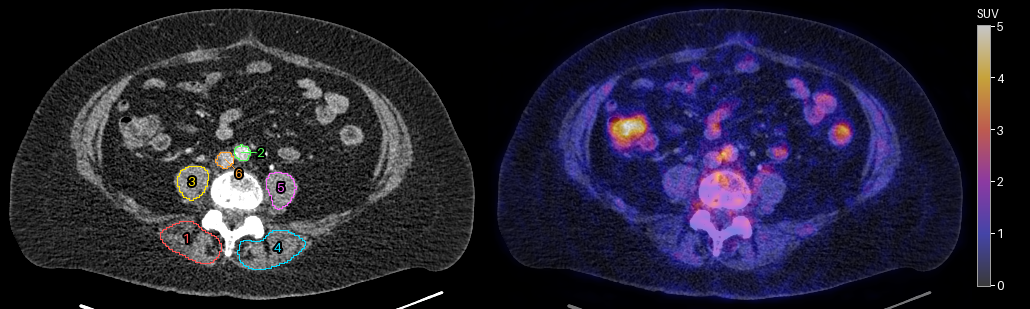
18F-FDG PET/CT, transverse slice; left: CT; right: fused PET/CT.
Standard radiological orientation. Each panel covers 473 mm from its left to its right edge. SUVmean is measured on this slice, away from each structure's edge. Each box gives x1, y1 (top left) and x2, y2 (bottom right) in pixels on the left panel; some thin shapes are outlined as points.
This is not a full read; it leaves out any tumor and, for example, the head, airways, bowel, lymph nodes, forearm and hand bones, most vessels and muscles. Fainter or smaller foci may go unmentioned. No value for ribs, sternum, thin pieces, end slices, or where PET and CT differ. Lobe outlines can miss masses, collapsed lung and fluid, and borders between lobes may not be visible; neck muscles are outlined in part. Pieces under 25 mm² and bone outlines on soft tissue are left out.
Abdomen.
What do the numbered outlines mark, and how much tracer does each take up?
1: right deep back muscles, SUVmean 0.9
2: aorta
3: right psoas, SUVmean 1.1
4: left deep back muscles, SUVmean 1.0
5: left psoas, SUVmean 1.1
6: inferior vena cava, SUVmean 1.7
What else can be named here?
Vertebrae (parts of two levels): x1=211 y1=172 x2=262 y2=208 and x1=202 y1=210 x2=221 y2=228 and x1=246 y1=216 x2=262 y2=235 and outline 217,218 231,232 250,223 259,237 255,237 253,232 240,235 233,241 230,254 226,255 226,240 222,233 218,229 206,228 209,221; SUVmean 2.2
Further areas of uptake in the abdomen or pelvis: x1=135 y1=123 x2=150 y2=134; peak above SUV 5, the top of the scale.